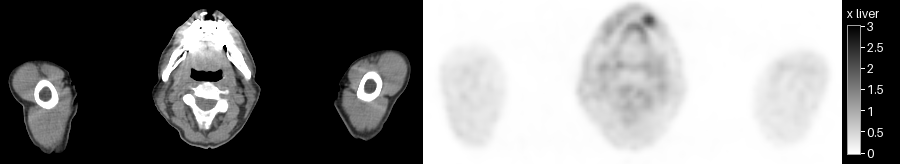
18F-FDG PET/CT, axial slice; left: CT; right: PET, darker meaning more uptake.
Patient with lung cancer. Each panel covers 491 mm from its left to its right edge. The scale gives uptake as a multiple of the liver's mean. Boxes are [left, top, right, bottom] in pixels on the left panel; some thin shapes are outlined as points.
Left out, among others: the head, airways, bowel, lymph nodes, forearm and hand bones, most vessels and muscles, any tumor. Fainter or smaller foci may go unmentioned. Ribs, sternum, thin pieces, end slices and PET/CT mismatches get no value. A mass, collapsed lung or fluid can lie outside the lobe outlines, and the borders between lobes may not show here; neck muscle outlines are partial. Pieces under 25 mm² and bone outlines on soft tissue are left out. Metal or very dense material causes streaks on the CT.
Level of the upper cervical spine.
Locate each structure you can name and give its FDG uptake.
Outlined structures:
- Left humerus: [357, 71, 381, 101]; mean uptake 0.3 times the liver's
- Right humerus: [34, 80, 57, 108]; mean uptake 0.4 times the liver's
- Cervical vertebrae (parts of two levels): [192, 83, 227, 110] and [183, 94, 193, 103] and outline 188,102 193,102 204,112 215,107 221,110 214,114 208,127 205,128 200,126
Focal uptake at the level of the upper neck, over 4 cm in front of the spine, at [220, 15, 231, 25]: peak uptake 2.2 times the liver's mean.